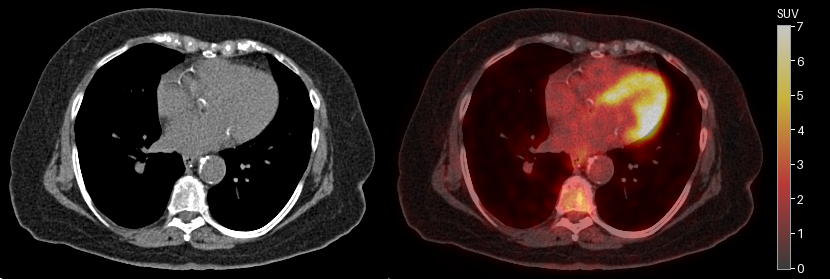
FDG PET/CT, transverse slice; CT on the left, PET fused with CT on the right.
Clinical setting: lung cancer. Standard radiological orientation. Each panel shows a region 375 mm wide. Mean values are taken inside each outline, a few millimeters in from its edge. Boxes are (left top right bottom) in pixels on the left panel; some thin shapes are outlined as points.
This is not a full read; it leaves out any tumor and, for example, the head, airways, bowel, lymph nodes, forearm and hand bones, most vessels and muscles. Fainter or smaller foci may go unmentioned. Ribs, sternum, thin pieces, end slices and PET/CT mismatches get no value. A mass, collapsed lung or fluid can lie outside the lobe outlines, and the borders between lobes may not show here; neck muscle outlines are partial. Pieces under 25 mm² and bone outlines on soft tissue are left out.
Chest.
[{"structure": "left lower lobe", "location": "(209 114 312 230)", "uptake": "SUVmean 0.7"}, {"structure": "right lower lobe", "location": "(75 111 183 227)", "uptake": "SUVmean 0.7"}, {"structure": "right middle lobe", "location": "(76 44 181 124)", "uptake": "SUVmean 0.5"}, {"structure": "left upper lobe", "location": "(267 54 312 126)", "uptake": "SUVmean 0.6"}, {"structure": "myocardium", "location": "outline 252,71 272,76 280,91 280,101 274,120 263,132 252,140 236,143 232,140 233,134 251,130 269,110 272,101 269,85 255,78 226,97 209,96 233,79", "uptake": "SUVmean 5.9"}, {"structure": "left atrium", "location": "(165 114 229 152)", "uptake": "SUVmean 2.0"}, {"structure": "right atrium", "location": "(155 71 194 118)", "uptake": "SUVmean 1.9"}, {"structure": "left ventricle", "location": "(205 79 271 135)", "uptake": "SUVmean 3.8"}, {"structure": "right ventricle", "location": "(185 59 252 97)", "uptake": "SUVmean 2.0"}, {"structure": "aorta", "location": "(199 154 226 184)", "uptake": "SUVmean 1.7"}, {"structure": "left deep back muscles", "location": "(193 228 226 244)", "uptake": "SUVmean 1.1"}, {"structure": "right deep back muscles", "location": "(147 228 181 243)", "uptake": "SUVmean 0.9"}, {"structure": "sternum", "location": "(203 47 214 57)"}, {"structure": "vertebrae (parts of two levels)", "location": "(170 178 203 212) and (169 219 203 232) and (184 235 189 240)", "uptake": "SUVmean 3.4"}, {"structure": "right ribs", "location": "(96 47 126 67) and (72 94 81 118) and outline 73,148 77,151 78,167 80,168 84,190 89,196 91,206 101,220 106,222 107,226 99,220 82,195 73,166"}, {"structure": "left ribs", "location": "(282 59 298 73) and (310 90 318 109) and (312 128 318 150) and outline 299,184 300,192 288,212 266,232 254,237 225,234 203,215 206,207 209,217 224,228 233,231 258,230 281,212"}]